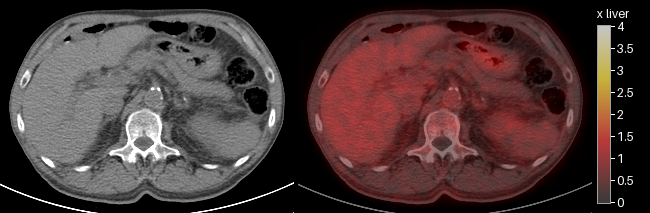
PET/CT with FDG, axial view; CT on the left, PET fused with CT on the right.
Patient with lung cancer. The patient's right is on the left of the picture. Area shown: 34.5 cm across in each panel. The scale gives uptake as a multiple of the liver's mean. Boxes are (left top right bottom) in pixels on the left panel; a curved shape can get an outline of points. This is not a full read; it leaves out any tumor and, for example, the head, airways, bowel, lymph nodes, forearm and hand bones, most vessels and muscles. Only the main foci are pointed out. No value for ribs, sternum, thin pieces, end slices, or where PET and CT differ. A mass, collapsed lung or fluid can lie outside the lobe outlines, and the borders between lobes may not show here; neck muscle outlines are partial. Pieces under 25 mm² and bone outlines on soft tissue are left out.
The slice passes through the abdomen.
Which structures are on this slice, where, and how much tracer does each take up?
Left adrenal gland at (173 97 186 108). Right adrenal gland: (100 116 116 126). Left kidney at (190 113 214 137). The liver is at (23 25 153 162), mean uptake on this slice 1.0 times the whole liver's mean. Pancreas outline 138,50 158,54 167,61 176,63 188,76 197,80 225,84 231,89 232,96 224,99 181,89 178,82 169,76 162,61 132,71 127,61: mean uptake 0.6 times the liver's. The spleen is at (204 121 259 157), mean uptake 0.7 times the liver's. Stomach, (147 35 219 78), mean uptake 1.0 times the liver's. Aorta, (144 88 162 106), mean uptake 0.9 times the liver's. Inferior vena cava, (101 94 122 115), mean uptake 0.8 times the liver's. Portal and splenic vein: (96 75 125 84) and (150 65 168 78). Left deep back muscles, (152 159 215 189), mean uptake 0.4 times the liver's. Right deep back muscles (70 162 140 190): mean uptake 0.5 times the liver's. The vertebra is at (109 109 178 163), mean uptake 0.8 times the liver's. The right ribs are at (20 71 29 86) and (17 115 23 131) and (42 158 53 167) and (76 166 89 170). The left ribs are at (266 69 274 82) and (269 110 274 126) and (235 156 248 166) and (203 165 216 168).